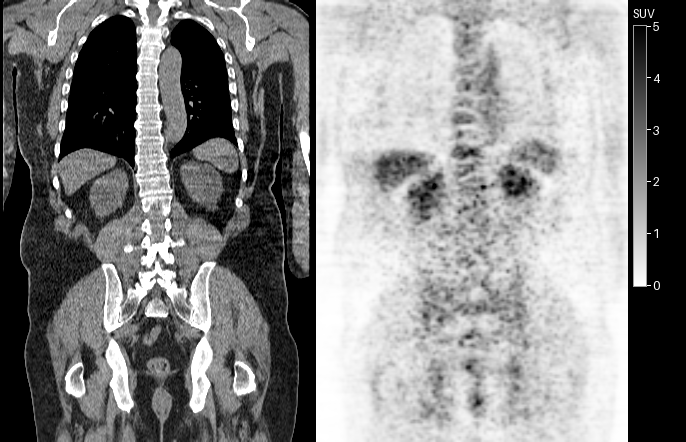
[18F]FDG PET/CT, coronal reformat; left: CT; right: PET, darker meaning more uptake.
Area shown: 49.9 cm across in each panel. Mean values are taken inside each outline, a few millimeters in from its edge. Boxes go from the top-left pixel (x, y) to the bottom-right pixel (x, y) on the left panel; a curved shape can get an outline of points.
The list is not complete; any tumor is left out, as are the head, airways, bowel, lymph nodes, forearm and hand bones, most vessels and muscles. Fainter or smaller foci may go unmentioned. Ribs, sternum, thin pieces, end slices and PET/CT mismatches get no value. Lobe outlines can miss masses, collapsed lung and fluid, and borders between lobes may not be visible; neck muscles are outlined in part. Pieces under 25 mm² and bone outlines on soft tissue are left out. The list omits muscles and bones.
The plane lies in the back part of the trunk.
[{"structure": "left kidney", "location": "(181, 163) to (221, 207)", "uptake": "SUVmean 3.4"}, {"structure": "right kidney", "location": "(89, 170) to (126, 214)", "uptake": "SUVmean 3.3"}, {"structure": "liver", "location": "(59, 150) to (115, 194)", "uptake": "SUVmean 3.1"}, {"structure": "left lower lobe", "location": "(171, 64) to (236, 156)", "uptake": "SUVmean 0.7"}, {"structure": "right lower lobe", "location": "(59, 69) to (135, 168)", "uptake": "SUVmean 0.7"}, {"structure": "left upper lobe", "location": "(171, 21) to (226, 78)", "uptake": "SUVmean 0.6"}, {"structure": "right upper lobe", "location": "(71, 17) to (135, 95)", "uptake": "SUVmean 0.6"}, {"structure": "spleen", "location": "(193, 139) to (237, 173)", "uptake": "SUVmean 2.3"}, {"structure": "aorta", "location": "(158, 47) to (187, 143)", "uptake": "SUVmean 2.1"}]
Increased uptake in or close to the left kidney lies at (188, 178) to (210, 194) and (191, 170) to (198, 175); highest among them: peak above SUV 5, the top of the scale. On PET there is increased uptake at (102, 193) to (114, 201), (104, 206) to (112, 209) and (108, 180) to (120, 190), in or next to the right kidney (brightest of these: peak above SUV 5, the top of the scale).
Further areas of uptake in the abdomen or pelvis: (160, 401) to (163, 404); peak SUV 4.7 in this picture.